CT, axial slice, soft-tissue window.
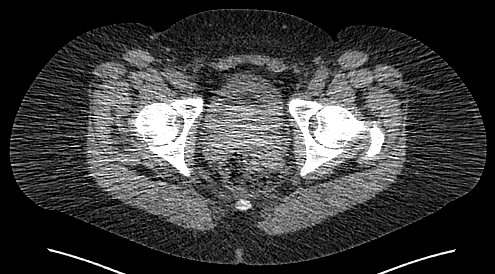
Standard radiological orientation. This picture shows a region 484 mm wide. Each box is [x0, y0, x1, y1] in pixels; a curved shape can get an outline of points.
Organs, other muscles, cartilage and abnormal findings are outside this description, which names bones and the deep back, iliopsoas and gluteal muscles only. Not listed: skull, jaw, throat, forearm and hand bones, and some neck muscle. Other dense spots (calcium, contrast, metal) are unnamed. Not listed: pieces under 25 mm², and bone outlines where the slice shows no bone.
Pelvic level.
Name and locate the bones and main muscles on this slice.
Left pelvic bone around the acetabulum at outline 294,99 321,105 321,110 309,117 307,130 313,139 316,137 320,142 341,150 304,175 300,175 300,170 307,153 302,131 291,115. Right pelvic bone around the acetabulum: outline 197,97 198,115 193,120 184,147 184,162 189,171 184,175 150,147 172,139 182,129 184,119 174,113 171,103. Coccyx or lowest sacrum: [237, 200, 247, 209]. Left femur at [314, 105, 384, 157]. Right femur: [133, 103, 177, 145]. Left gluteus maximus: outline 394,151 400,153 400,169 383,189 340,212 290,232 270,233 262,226 265,211 280,200 313,185 360,173. The right gluteus maximus is at outline 94,148 99,148 117,165 137,176 192,191 215,208 215,221 206,229 193,229 108,192 91,173 90,159. Right gluteus medius: [91, 99, 121, 156]. Right gluteus minimus at [119, 123, 126, 138] and [130, 143, 139, 152]. Left iliopsoas muscle: [327, 73, 355, 104]. Right iliopsoas muscle: [143, 70, 169, 93].